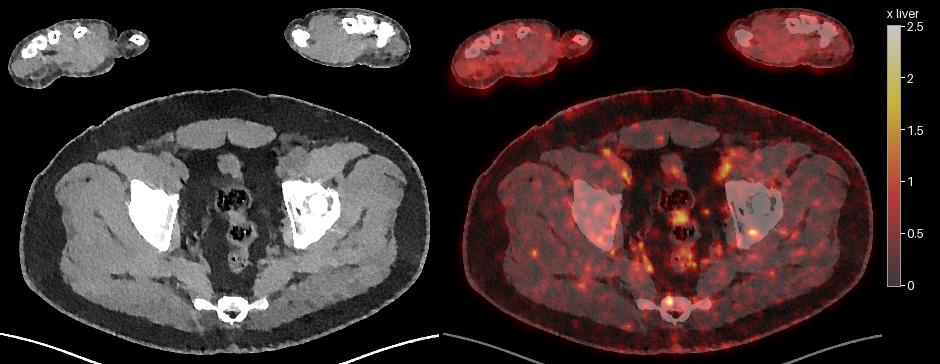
FDG PET/CT, axial slice; left: CT; right: fused PET/CT.
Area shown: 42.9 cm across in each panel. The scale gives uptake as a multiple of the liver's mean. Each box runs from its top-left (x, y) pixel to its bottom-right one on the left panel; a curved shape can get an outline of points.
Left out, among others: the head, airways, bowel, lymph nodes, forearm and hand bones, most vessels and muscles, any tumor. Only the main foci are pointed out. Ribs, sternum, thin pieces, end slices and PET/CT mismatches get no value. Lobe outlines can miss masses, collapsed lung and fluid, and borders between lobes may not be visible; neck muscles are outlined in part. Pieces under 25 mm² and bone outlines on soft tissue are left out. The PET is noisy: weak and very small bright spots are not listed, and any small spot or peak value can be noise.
Pelvic level.
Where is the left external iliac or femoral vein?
At (276, 156) to (292, 177).
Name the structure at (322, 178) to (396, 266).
Left gluteus medius, about 0.3 x liver.
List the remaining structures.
Right iliac bone and acetabulum: (128, 180) to (177, 251); about 0.5 x liver
Left iliac bone and acetabulum: (281, 180) to (339, 248); about 0.3 x liver
Sacrum: (194, 298) to (266, 323); about 0.8 x liver
Right gluteus maximus: (63, 259) to (193, 328); about 0.3 x liver
Left gluteus minimus: (325, 175) to (359, 244); about 0.3 x liver
Right iliopsoas muscle: (119, 153) to (176, 189); about 0.3 x liver
Right gluteus medius: (60, 182) to (127, 272); about 0.3 x liver
Left gluteus maximus: outline (386, 252) (390, 256) (389, 269) (373, 285) (287, 321) (276, 323) (269, 318) (268, 312) (274, 302) (303, 279) (356, 269); about 0.3 x liver
Left external iliac or femoral artery: (289, 147) to (304, 158)
Left iliopsoas muscle: (289, 145) to (350, 178); about 0.3 x liver
Right external iliac or femoral artery: (160, 152) to (175, 161)
Right gluteus minimus: (102, 184) to (147, 246); about 0.3 x liver
Left femur: (307, 194) to (329, 216)
Right external iliac or femoral vein: (173, 161) to (188, 180)